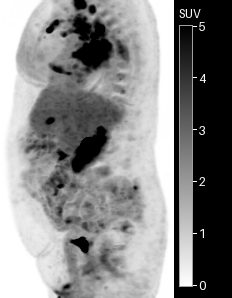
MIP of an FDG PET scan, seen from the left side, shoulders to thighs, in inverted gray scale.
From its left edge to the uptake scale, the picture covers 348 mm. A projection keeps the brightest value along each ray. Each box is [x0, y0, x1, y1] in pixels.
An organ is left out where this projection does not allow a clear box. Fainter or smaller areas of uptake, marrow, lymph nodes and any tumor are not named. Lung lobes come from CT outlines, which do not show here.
[{"structure": "liver", "location": "[25, 81, 123, 163]", "uptake": "projected value about SUV 3.2"}, {"structure": "urinary bladder", "location": "[62, 234, 91, 253]", "uptake": "peak above SUV 5, the top of the scale"}, {"structure": "kidney region", "location": "[61, 122, 111, 181]", "uptake": "peak above SUV 5, the top of the scale"}]
An area of increased uptake lies at the level of the chest, covering [71, 28, 112, 72]; peak above SUV 5, the top of the scale. A focus of increased uptake lies at the level of the chest, at [45, 19, 60, 34]; peak above SUV 5, the top of the scale. There is a focus of increased uptake at the level of the lower neck or upper chest (peak above SUV 5, the top of the scale), at [73, 0, 87, 10]. A focus of increased uptake lies at the level of the abdomen, at [47, 118, 54, 121]; peak above SUV 5, the top of the scale. Focal uptake at the level of the chest, at [88, 5, 95, 14]: peak above SUV 5, the top of the scale. Focal uptake at the level of the chest, at [51, 65, 72, 75]: peak above SUV 5, the top of the scale.
Further increased uptake at [57, 149, 68, 160] and [56, 183, 63, 188] (highest among them: peak above SUV 5, the top of the scale) lies outside the named organs, though on this projection it may overlap them.